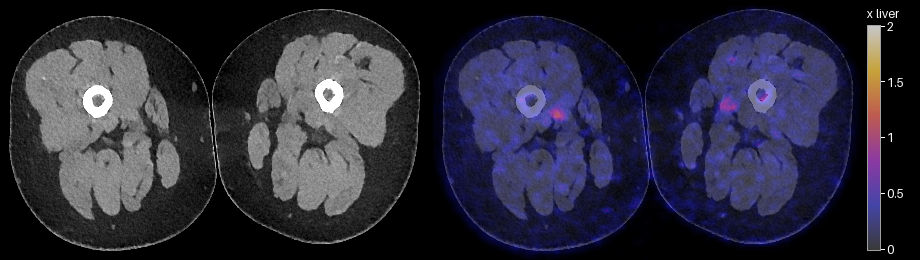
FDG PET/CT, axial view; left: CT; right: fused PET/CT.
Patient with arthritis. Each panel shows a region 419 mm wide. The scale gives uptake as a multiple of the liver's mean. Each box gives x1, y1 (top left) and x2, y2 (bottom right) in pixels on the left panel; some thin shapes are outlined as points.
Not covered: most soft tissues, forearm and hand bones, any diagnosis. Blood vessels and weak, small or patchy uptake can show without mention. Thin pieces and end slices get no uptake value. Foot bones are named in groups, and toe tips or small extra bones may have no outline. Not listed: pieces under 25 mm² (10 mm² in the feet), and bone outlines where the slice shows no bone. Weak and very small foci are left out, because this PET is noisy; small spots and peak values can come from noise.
Thighs.
| Structure | Location | Uptake |
|---|---|---|
| left femur | x1=314 y1=77 x2=344 y2=111 | about 0.3 x liver |
| right femur | x1=82 y1=83 x2=112 y2=116 | about 0.3 x liver |